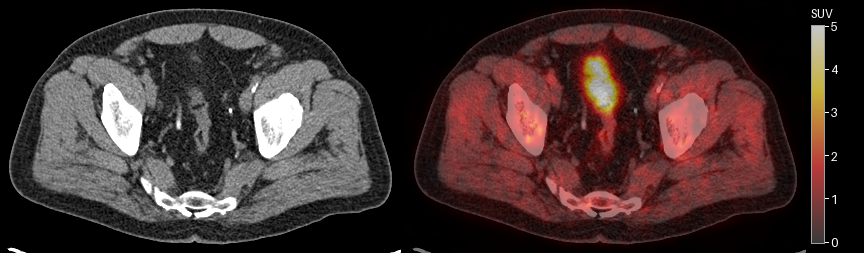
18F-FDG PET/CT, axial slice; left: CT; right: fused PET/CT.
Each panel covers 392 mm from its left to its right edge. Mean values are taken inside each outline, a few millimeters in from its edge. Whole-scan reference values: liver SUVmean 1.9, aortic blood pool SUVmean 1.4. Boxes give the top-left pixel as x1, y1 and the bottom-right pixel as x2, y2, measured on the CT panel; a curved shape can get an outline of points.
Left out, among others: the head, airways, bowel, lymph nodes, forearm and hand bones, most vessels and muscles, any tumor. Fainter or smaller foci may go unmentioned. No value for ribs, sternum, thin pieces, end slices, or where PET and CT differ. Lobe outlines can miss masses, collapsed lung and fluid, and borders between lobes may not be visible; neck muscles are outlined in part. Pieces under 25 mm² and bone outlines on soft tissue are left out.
Pelvic level.
| Structure | Location | Uptake |
|---|---|---|
| left external iliac or femoral artery | x1=251 y1=74 x2=261 y2=91 | - |
| right external iliac or femoral artery | x1=142 y1=72 x2=153 y2=85 | - |
| left external iliac or femoral vein | x1=240 y1=86 x2=251 y2=111 | - |
| right external iliac or femoral vein | x1=146 y1=85 x2=156 y2=107 | - |
| left gluteus maximus | x1=234 y1=166 x2=365 y2=222 | SUVmean 0.8 |
| right gluteus maximus | x1=35 y1=152 x2=156 y2=219 | SUVmean 0.8 |
| left gluteus medius | x1=272 y1=97 x2=359 y2=174 | SUVmean 1.1 |
| right gluteus medius | x1=41 y1=86 x2=91 y2=162 and x1=109 y1=161 x2=120 y2=168 | SUVmean 1.1 |
| left gluteus minimus | outline 320,91 328,97 321,127 301,150 288,153 | SUVmean 1.2 |
| right gluteus minimus | x1=75 y1=88 x2=114 y2=148 | SUVmean 1.1 |
| left iliopsoas | x1=255 y1=65 x2=321 y2=102 | SUVmean 1.1 |
| right iliopsoas | x1=89 y1=60 x2=144 y2=107 | SUVmean 1.1 |
| left ilium and acetabulum | x1=254 y1=94 x2=302 y2=157 | SUVmean 1.4 |
| right ilium | x1=101 y1=83 x2=141 y2=154 and x1=143 y1=180 x2=147 y2=187 | SUVmean 1.7 |
| sacrum | x1=155 y1=188 x2=234 y2=216 | SUVmean 1.3 |
There is also increased uptake at x1=183 y1=59 x2=209 y2=107 (peak above SUV 5, the top of the scale).